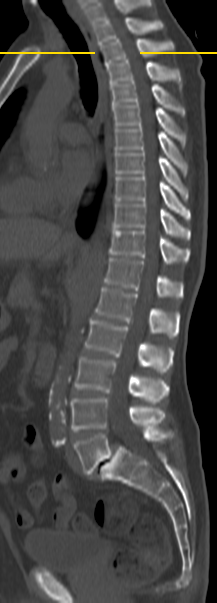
The yellow line on this side view shows where the following axial slice lies.
Level: T3.
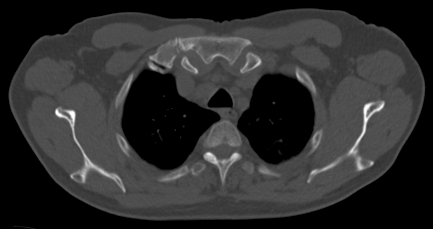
Axial CT, bone window.
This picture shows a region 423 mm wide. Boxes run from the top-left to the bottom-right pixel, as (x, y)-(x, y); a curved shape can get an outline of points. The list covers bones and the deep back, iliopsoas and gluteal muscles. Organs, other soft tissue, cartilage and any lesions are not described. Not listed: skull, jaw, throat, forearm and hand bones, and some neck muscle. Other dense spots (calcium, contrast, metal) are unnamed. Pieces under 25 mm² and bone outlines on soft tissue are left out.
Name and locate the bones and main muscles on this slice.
T3 vertebra at (205, 121)-(241, 146) and outline (205, 153) (213, 154) (217, 159) (227, 159) (232, 153) (238, 153) (241, 158) (227, 168) (222, 184) (219, 168) (203, 157). The part of T4 is at (191, 162)-(204, 174) and (243, 162)-(253, 172). Left 2nd rib at (296, 68)-(315, 93). Left 3rd rib: (308, 130)-(321, 153). The left 4th rib is at (259, 166)-(275, 174). The right 1st rib is at (149, 37)-(186, 72). Right 2nd rib: (115, 74)-(131, 107). Right 3rd rib: (117, 134)-(128, 157). Right 4th rib at (160, 166)-(189, 180). Sternum: (187, 36)-(251, 63). Left clavicle: (240, 51)-(261, 72). The right clavicle is at (181, 56)-(197, 73). Left scapula: outline (376, 100) (383, 101) (384, 105) (368, 120) (359, 144) (360, 155) (372, 164) (356, 170) (353, 160) (347, 158) (308, 181) (313, 169) (332, 162) (338, 152) (343, 155) (347, 151) (361, 132) (363, 106). Right scapula at outline (58, 107) (75, 112) (74, 130) (78, 142) (93, 162) (117, 174) (124, 190) (96, 172) (92, 172) (85, 182) (71, 177) (82, 166) (83, 159) (69, 124) (55, 114). Left deep back muscles: (228, 165)-(256, 190). The right deep back muscles are at (185, 167)-(216, 192).